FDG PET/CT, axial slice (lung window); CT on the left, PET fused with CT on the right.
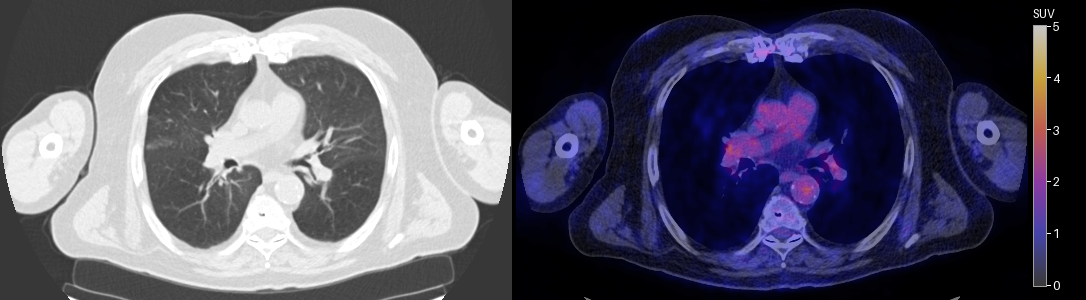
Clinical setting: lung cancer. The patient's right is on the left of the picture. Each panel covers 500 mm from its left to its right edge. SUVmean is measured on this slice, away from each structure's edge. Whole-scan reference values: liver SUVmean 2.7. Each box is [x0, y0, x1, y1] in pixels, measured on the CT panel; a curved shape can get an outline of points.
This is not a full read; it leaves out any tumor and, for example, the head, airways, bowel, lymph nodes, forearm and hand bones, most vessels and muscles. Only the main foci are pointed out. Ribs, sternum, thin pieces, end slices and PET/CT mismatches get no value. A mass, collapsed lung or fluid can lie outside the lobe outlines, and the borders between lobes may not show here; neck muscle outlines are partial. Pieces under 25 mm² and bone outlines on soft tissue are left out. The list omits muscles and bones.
Chest.
On this slice:
Left lower lobe: [292, 159, 384, 242]; SUVmean about 0.4, well below the liver
Right lower lobe: [144, 156, 262, 248]; SUVmean about 0.4, well below the liver
Right middle lobe: [175, 122, 219, 162]
Left upper lobe: [269, 56, 385, 167]; SUVmean about 0.4, well below the liver
Right upper lobe: [143, 57, 256, 161]; SUVmean about 0.4, well below the liver
Aorta: [275, 176, 303, 204] and [240, 100, 270, 127]; SUVmean about 1.9, below the liver
Pulmonary artery: outline 281,94 296,97 299,102 293,124 280,135 264,139 247,155 217,158 215,151 218,146 260,136 267,131 271,124 272,102 and [318, 168, 331, 179]; SUVmean about 1.8, below the liver